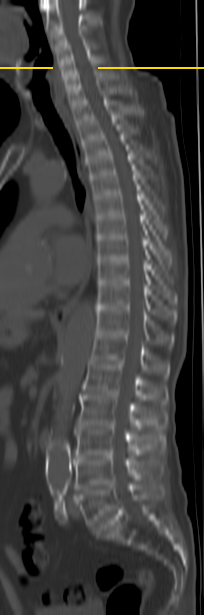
Sagittal CT along the spine; the yellow line, broken over the vertebra, marks the level of the next picture.
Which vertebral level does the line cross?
The line crosses the C5 vertebral body.
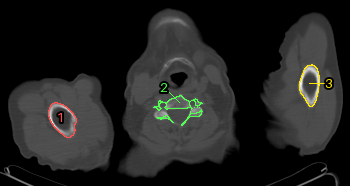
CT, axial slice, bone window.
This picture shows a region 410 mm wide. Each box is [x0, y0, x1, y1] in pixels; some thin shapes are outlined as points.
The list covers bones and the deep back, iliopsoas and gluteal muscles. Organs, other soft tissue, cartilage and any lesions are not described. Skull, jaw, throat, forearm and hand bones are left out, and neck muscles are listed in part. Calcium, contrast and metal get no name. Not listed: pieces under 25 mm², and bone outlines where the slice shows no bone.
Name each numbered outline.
1: right humerus
2: C5 vertebra
3: left humerus
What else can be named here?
Part of C6: [155, 110, 166, 116] and [191, 107, 200, 112]